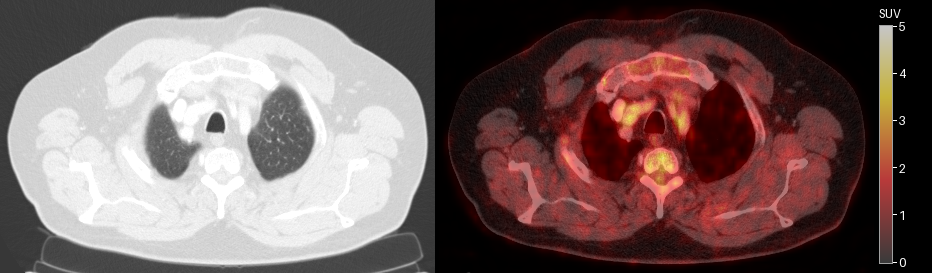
18F-FDG PET/CT, transverse slice (lung window); CT on the left, PET fused with CT on the right.
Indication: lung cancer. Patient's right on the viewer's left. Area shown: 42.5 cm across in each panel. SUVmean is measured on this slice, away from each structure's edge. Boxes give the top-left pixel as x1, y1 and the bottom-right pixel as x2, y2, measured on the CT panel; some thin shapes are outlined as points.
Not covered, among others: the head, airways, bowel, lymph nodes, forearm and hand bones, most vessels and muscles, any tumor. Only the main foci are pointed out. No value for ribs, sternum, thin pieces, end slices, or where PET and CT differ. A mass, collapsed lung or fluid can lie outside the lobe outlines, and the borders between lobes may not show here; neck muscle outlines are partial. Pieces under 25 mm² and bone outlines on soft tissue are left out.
Lower neck and top of the chest.
Structures:
Left upper lobe: x1=247 y1=85 x2=314 y2=179; SUVmean about 0.7
Right upper lobe: x1=144 y1=105 x2=200 y2=178; SUVmean about 0.9
Left deep back muscles: x1=227 y1=191 x2=255 y2=216; SUVmean about 1.2
Right deep back muscles: x1=186 y1=188 x2=215 y2=216; SUVmean about 1.2
Left scapula: outline 355,159 366,159 367,164 351,173 348,190 338,204 338,211 352,224 344,226 337,213 327,209 273,219 283,213 313,206 329,207 344,190 348,165
Right scapula: outline 72,161 90,165 97,188 107,201 131,197 152,209 122,199 113,205 108,202 101,204 90,222 80,220 92,201 88,180 82,172 70,168; SUVmean about 1.1
Sternum: x1=187 y1=52 x2=251 y2=81
Vertebrae (parts of two levels): x1=206 y1=148 x2=239 y2=173 and outline 206,176 221,186 228,185 232,180 233,182 243,180 242,184 226,194 222,216 218,216 218,196 211,187 201,181 and x1=233 y1=177 x2=240 y2=181; SUVmean about 2.8
Right ribs: x1=158 y1=70 x2=177 y2=102 and outline 124,150 134,153 148,168 151,182 136,172 124,155
Left ribs: x1=263 y1=65 x2=277 y2=89 and outline 300,85 316,106 322,120 325,130 323,144 317,141 317,128 301,93